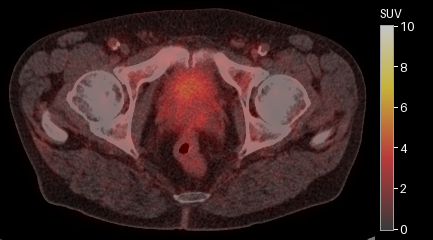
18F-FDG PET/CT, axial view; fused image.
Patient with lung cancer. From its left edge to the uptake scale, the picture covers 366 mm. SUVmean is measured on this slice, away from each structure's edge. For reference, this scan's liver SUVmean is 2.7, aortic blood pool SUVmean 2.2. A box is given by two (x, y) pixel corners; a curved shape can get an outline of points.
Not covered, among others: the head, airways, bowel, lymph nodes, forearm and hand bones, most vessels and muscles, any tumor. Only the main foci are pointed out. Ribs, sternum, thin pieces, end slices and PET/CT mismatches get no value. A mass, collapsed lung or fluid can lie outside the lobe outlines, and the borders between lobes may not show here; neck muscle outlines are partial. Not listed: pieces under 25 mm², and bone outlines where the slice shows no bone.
The slice passes through the pelvis.
Outlined structures:
- Urinary bladder: (160, 63)-(218, 105); peak SUV 4.4 in this picture
- Left external iliac or femoral artery: (258, 43)-(269, 54)
- Right femoral artery: (109, 38)-(119, 48)
- Left external iliac or femoral vein: (250, 49)-(259, 57)
- Right femoral vein: (120, 43)-(129, 53)
- Left gluteus maximus: (212, 148)-(339, 214); SUVmean 0.7
- Right gluteus maximus: (40, 146)-(162, 214); SUVmean 0.6
- Right gluteus medius: (23, 95)-(45, 133); SUVmean 0.8
- Left gluteus minimus: (315, 89)-(329, 120)
- Left iliopsoas: (272, 49)-(306, 71); SUVmean 0.8
- Right iliopsoas: (70, 45)-(108, 64); SUVmean 0.7
- Left hip bone: outline (200, 49) (222, 52) (238, 65) (268, 72) (265, 82) (260, 82) (249, 92) (249, 108) (257, 117) (259, 112) (267, 120) (288, 125) (289, 131) (282, 139) (238, 156) (246, 139) (246, 121) (238, 91) (209, 59) (193, 65) (193, 54); SUVmean 1.4
- Right hip bone: outline (166, 46) (185, 49) (188, 59) (182, 64) (170, 65) (165, 73) (140, 88) (129, 129) (136, 149) (132, 156) (93, 133) (90, 121) (111, 117) (127, 105) (126, 85) (113, 69) (142, 63); SUVmean 1.4
- Coccyx or lowest sacrum: (175, 192)-(208, 202)
- Left femur: (254, 74)-(310, 126) and (312, 131)-(329, 144); SUVmean 0.6
- Right femur: (66, 70)-(123, 122) and (42, 110)-(66, 141); SUVmean 0.7
On PET there is increased uptake at (177, 79)-(193, 96), in or next to the urinary bladder (peak SUV 4.4 in this picture).